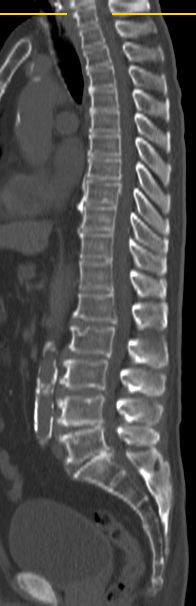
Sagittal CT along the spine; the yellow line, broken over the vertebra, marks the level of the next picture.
The line runs through the body of T1.
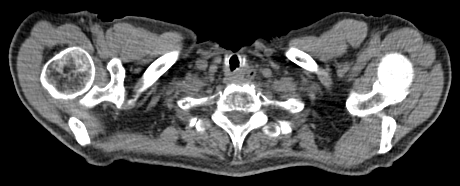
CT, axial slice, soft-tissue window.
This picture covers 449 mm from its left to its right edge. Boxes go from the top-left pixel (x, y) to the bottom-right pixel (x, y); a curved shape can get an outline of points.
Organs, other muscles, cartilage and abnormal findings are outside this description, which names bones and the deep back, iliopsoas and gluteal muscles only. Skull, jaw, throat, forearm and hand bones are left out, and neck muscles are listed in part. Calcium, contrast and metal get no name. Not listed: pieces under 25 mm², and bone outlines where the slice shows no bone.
The T1 vertebra is at (212, 85) to (266, 152). Part of T2: (264, 123) to (278, 135) and (196, 120) to (208, 130). The left 1st rib is at (276, 99) to (301, 112) and (258, 94) to (269, 103). Left 2nd rib: (278, 121) to (290, 132). Right 1st rib at (178, 94) to (221, 109). The right 2nd rib is at (190, 119) to (197, 124). Left clavicle at (286, 48) to (317, 71). The right clavicle is at outline (172, 51) (178, 51) (177, 58) (149, 86) (140, 91) (142, 78) (148, 68) (161, 56). Left humerus at (376, 53) to (413, 91). The right humerus is at (41, 47) to (94, 99). The left scapula is at outline (376, 81) (392, 92) (408, 91) (400, 101) (386, 108) (386, 114) (396, 126) (390, 147) (385, 152) (379, 152) (381, 127) (378, 118) (372, 115) (362, 117) (347, 107) (352, 92) (366, 94). Right scapula at (78, 59) to (125, 108) and (68, 117) to (89, 144). Left deep back muscles at (244, 131) to (274, 156). Right deep back muscles at (198, 128) to (229, 153).